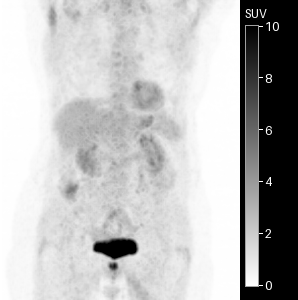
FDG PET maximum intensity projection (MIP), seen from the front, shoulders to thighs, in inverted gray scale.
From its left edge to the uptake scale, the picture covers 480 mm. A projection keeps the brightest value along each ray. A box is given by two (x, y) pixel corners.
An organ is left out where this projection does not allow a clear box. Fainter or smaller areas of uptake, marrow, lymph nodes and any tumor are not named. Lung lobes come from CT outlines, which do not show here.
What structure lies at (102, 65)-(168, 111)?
Heart, peak SUV 5.4 in this picture.
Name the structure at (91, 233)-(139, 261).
Urinary bladder, peak above SUV 10, the top of the scale.
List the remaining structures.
Right kidney: (72, 137)-(102, 177); peak SUV 4.7 in this picture
Left kidney: (135, 128)-(170, 177); peak SUV 5.2 in this picture
Liver: (55, 95)-(143, 152); projected value about SUV 2.7
Spleen: (139, 107)-(182, 140); projected value about SUV 2.2
There is a focus of increased uptake at the level of the lower neck or upper chest, 14 cm right of the midline (peak SUV 4.3 in this picture), at (48, 7)-(56, 26).
Further increased uptake at (65, 184)-(77, 195) and (108, 262)-(118, 272) (highest among them: peak SUV 9.4 in this picture) lies outside the named organs, though on this projection it may overlap them.